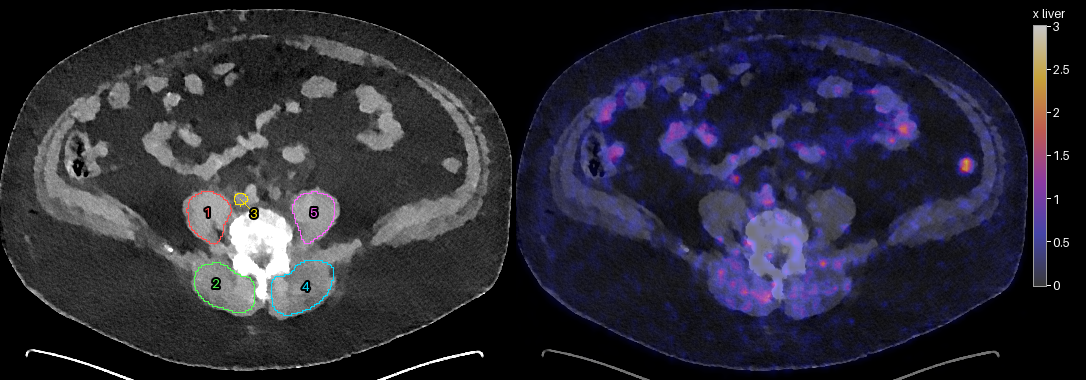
18F-FDG PET/CT, axial slice; left: CT; right: fused PET/CT.
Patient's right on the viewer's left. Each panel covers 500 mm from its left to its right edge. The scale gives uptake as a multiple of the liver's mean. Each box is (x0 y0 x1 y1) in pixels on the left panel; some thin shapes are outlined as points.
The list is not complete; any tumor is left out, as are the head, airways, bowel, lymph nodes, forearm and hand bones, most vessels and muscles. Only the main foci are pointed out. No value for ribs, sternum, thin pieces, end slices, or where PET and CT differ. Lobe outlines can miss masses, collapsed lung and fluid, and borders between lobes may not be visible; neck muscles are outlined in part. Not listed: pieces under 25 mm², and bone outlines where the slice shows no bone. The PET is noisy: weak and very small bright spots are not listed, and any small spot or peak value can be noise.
Abdominal level.
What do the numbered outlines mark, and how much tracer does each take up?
1: right psoas, mean uptake 0.1 times the liver's
2: right deep back muscles, mean uptake 0.7 times the liver's
3: right common iliac vein
4: left deep back muscles, mean uptake 0.5 times the liver's
5: left psoas, mean uptake 0.2 times the liver's
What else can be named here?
Left common iliac artery: (271 187 280 198)
Right common iliac artery: (246 184 256 195)
Right ilium: (161 242 174 257)
Vertebrae (parts of two levels): (232 209 292 246) and (276 252 287 271) and (233 255 246 268) and (265 259 286 274) and outline 245,261 251,261 259,272 261,270 263,272 266,287 264,297 258,297 256,294 258,275 238,271 239,265; mean uptake 0.5 times the liver's
There is also increased uptake at (446 160 452 169) (peak uptake 2.6 times the liver's mean), outside the named organs.